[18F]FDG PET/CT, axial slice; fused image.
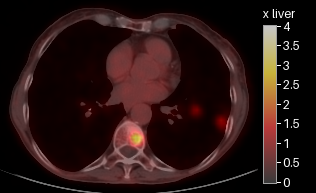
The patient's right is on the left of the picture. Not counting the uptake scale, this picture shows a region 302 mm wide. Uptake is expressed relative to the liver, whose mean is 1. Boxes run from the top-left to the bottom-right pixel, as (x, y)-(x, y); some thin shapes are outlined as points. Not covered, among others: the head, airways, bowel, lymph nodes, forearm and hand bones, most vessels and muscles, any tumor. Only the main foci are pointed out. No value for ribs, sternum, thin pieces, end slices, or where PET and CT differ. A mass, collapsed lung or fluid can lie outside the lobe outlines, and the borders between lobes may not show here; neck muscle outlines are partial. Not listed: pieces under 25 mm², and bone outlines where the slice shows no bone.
The slice passes through the chest.
Anatomy and uptake:
Lower lobe of the left lung: (148, 89)-(229, 168); about 0.2 x liver
Lower lobe of the right lung: (29, 90)-(124, 170); about 0.2 x liver
Middle lobe of the right lung: (29, 21)-(129, 102); about 0.2 x liver
Upper lobe of the left lung: (170, 25)-(228, 93); about 0.2 x liver
Heart muscle: (156, 61)-(167, 75)
Left atrium: (113, 79)-(162, 103); about 0.7 x liver
Right atrium: (104, 45)-(130, 80); about 0.6 x liver
Left ventricle: (152, 67)-(158, 75)
Right ventricle: (127, 37)-(171, 63); about 0.6 x liver
Aorta: (130, 104)-(151, 124) and (133, 60)-(143, 75); about 0.7 x liver
Left paraspinal muscles: (131, 167)-(166, 180); about 0.4 x liver
Right paraspinal muscles: (95, 167)-(122, 179)
Sternum: (119, 18)-(148, 30)
Vertebrae (parts of two levels): (105, 122)-(152, 171) and (123, 165)-(131, 177); about 0.8 x liver outside the focus
Right ribs: (38, 34)-(55, 56) and (24, 75)-(32, 90) and (24, 104)-(28, 123) and (33, 143)-(54, 168) and (84, 157)-(101, 170)
Left ribs: (222, 54)-(233, 70) and (230, 87)-(235, 103) and (225, 117)-(232, 137) and (197, 150)-(216, 169) and (152, 156)-(174, 171)
Focal uptake in the spine, at (131, 134)-(141, 143): up to 3.0 x liver.